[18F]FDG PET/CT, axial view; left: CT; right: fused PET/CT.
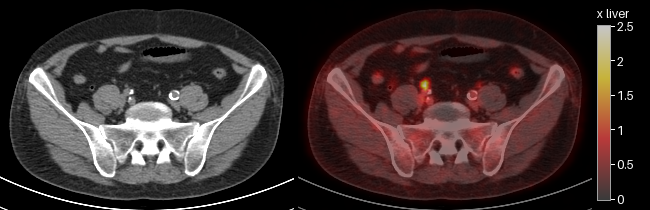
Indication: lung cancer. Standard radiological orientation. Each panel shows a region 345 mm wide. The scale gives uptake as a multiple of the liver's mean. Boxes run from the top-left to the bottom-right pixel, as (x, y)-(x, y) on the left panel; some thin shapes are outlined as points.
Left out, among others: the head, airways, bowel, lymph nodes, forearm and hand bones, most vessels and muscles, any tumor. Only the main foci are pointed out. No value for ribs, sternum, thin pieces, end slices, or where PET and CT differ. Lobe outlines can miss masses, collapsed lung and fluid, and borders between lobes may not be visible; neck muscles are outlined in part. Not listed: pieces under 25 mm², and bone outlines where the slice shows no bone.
Pelvic level.
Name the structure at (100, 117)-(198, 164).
Sacrum, mean uptake 0.5 times the liver's.
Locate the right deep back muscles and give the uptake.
At (118, 164)-(146, 183); mean uptake 0.3 times the liver's.
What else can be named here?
Left gluteus medius: outline (264, 86) (267, 88) (267, 96) (258, 119) (250, 130) (225, 150) (210, 153) (211, 142) (220, 126); mean uptake 0.3 times the liver's
Vertebra: (128, 103)-(170, 116)
Right iliac vein: (121, 95)-(126, 105)
Left iliac artery: (169, 90)-(178, 100)
Right gluteus maximus: (48, 147)-(97, 180); mean uptake 0.3 times the liver's
Left gluteus maximus: (204, 146)-(242, 176); mean uptake 0.3 times the liver's
Left iliac vein: (170, 101)-(179, 109)
Left deep back muscles: (155, 164)-(182, 182); mean uptake 0.3 times the liver's
Left iliopsoas: outline (244, 78) (246, 82) (240, 97) (225, 111) (210, 119) (201, 119) (197, 111) (189, 110) (180, 103) (182, 89) (197, 86) (206, 97) (206, 110) (217, 105); mean uptake 0.2 times the liver's
Right ilium: outline (38, 68) (45, 74) (58, 101) (77, 119) (98, 128) (115, 160) (112, 176) (105, 176) (97, 169) (83, 131) (29, 80) (32, 72); mean uptake 0.4 times the liver's
Right gluteus medius: (27, 89)-(89, 155); mean uptake 0.3 times the liver's
Left ilium: outline (256, 65) (261, 66) (266, 75) (261, 86) (215, 127) (201, 168) (193, 175) (187, 174) (185, 154) (189, 142) (200, 126) (219, 118) (234, 105) (244, 92); mean uptake 0.5 times the liver's
Right iliopsoas: (55, 85)-(121, 123); mean uptake 0.3 times the liver's
Right iliac artery: (124, 88)-(132, 95)